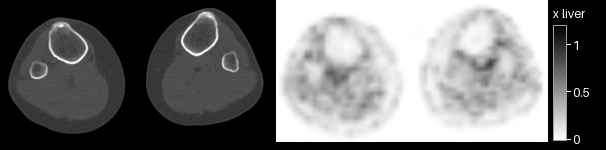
PET/CT with FDG, axial slice (bone window); left: CT; right: PET, darker meaning more uptake.
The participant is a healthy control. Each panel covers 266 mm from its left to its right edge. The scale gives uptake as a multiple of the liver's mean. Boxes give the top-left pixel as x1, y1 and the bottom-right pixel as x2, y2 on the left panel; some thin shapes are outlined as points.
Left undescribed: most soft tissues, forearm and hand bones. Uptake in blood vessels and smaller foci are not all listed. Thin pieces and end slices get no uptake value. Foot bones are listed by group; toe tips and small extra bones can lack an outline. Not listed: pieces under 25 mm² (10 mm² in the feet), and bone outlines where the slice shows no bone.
Lower legs.
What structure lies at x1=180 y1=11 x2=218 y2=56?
Left tibia, mean uptake 0.1 times the liver's.
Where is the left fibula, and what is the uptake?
At x1=221 y1=51 x2=238 y2=72; mean uptake 0.2 times the liver's.
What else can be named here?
Right fibula: x1=29 y1=61 x2=47 y2=79; mean uptake 0.2 times the liver's
Right tibia: x1=48 y1=21 x2=88 y2=64; mean uptake 0.1 times the liver's